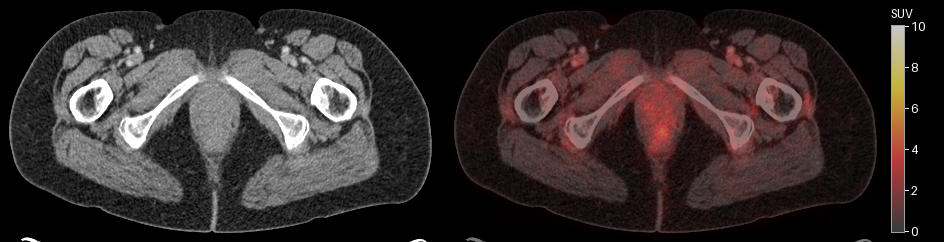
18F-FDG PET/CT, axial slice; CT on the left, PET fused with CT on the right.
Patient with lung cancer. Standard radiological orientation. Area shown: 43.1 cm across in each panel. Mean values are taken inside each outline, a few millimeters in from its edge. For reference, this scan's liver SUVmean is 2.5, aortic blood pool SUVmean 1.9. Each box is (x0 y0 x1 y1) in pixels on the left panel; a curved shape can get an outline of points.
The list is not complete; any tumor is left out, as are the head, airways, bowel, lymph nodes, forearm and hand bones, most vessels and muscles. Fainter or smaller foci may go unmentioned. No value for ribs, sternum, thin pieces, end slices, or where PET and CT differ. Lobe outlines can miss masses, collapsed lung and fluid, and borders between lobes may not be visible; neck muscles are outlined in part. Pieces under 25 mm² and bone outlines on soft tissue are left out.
The slice passes through the pelvis.
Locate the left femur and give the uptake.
At (310 78 357 121); SUVmean 0.9.
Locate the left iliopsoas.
At (304 71 318 82).
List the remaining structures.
Left ischium and pubic bone: outline 222,71 255,92 274,111 301,115 307,120 303,141 297,147 288,148 278,122 232,85 221,81 219,74; SUVmean 1.1
Right gluteus maximus: (57 129 180 198); SUVmean 0.6
Left gluteus maximus: (245 125 374 207); SUVmean 0.6
Right inferior pubic (ischiopubic) ramus and ischium: outline 193,75 203,75 203,78 165,105 150,123 144,141 136,148 131,147 119,131 122,120 157,108 176,86; SUVmean 0.9
Right femur: (69 79 113 122); SUVmean 0.8
Right iliopsoas: (105 71 118 85)